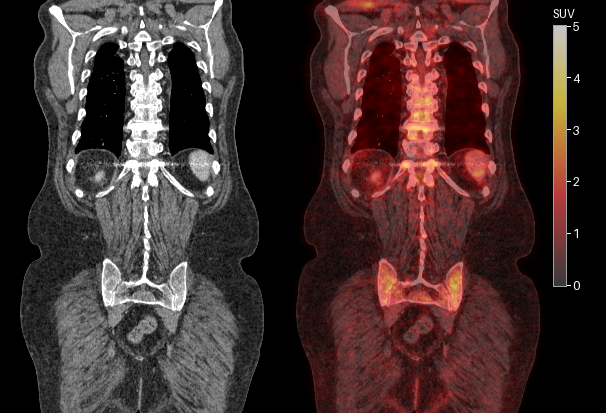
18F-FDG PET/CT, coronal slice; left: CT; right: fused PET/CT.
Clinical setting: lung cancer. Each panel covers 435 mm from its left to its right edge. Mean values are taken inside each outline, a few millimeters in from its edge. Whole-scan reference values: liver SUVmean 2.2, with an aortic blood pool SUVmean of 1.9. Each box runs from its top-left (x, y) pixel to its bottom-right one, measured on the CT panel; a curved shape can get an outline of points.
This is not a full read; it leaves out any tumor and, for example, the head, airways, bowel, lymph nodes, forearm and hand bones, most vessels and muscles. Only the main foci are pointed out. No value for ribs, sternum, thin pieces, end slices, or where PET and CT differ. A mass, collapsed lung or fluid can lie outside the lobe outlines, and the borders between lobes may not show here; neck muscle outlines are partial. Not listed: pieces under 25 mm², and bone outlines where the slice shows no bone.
The plane lies in the back part of the trunk.
| Structure | Location | Uptake |
|---|---|---|
| right kidney | (96, 173) to (101, 179) | - |
| left lower lobe | (168, 49) to (211, 153) | SUVmean 0.7, well below the liver |
| right lower lobe | (77, 62) to (124, 153) | SUVmean 0.8, well below the liver |
| left upper lobe | (174, 43) to (189, 50) | - |
| right upper lobe | (94, 43) to (120, 68) | SUVmean 0.9, below the liver |
| spleen | (190, 151) to (209, 179) | SUVmean 1.8, below the liver |
| left deep back muscles | (150, 179) to (192, 280) and (145, 9) to (162, 36) | SUVmean 0.7 |
| right deep back muscles | (99, 189) to (142, 278) and (118, 8) to (139, 36) | SUVmean 0.6 |
| left gluteus maximus | (162, 276) to (232, 412) | SUVmean 0.6 |
| right gluteus maximus | (56, 269) to (123, 412) | SUVmean 0.7 |
| left ilium | (169, 262) to (186, 309) | SUVmean 2.4 |
| right ilium | (101, 259) to (119, 303) | SUVmean 2.1 |
| sacrum | outline (145, 268) (144, 277) (148, 281) (155, 285) (165, 284) (168, 287) (173, 295) (173, 306) (175, 308) (171, 309) (159, 303) (143, 303) (142, 301) (122, 301) (121, 303) (110, 305) (113, 300) (113, 291) (122, 281) (135, 282) (139, 280) (143, 276) (143, 269) | SUVmean 2.0 |
| left scapula | outline (217, 0) (221, 0) (220, 2) (220, 5) (218, 7) (217, 10) (211, 17) (211, 20) (209, 22) (208, 27) (206, 31) (206, 35) (208, 38) (208, 41) (209, 42) (209, 49) (211, 52) (211, 56) (212, 57) (212, 62) (211, 63) (211, 71) (212, 72) (212, 76) (210, 75) (210, 71) (209, 70) (209, 54) (207, 51) (207, 41) (206, 40) (206, 35) (205, 34) (205, 31) (201, 26) (198, 26) (197, 28) (190, 29) (188, 28) (188, 25) (186, 23) (185, 23) (185, 22) (189, 22) (191, 26) (197, 26) (198, 24) (205, 24) (211, 18) (212, 16) (212, 13) (213, 12) (213, 8) (215, 5) (215, 2) | - |
| right scapula | outline (53, 5) (60, 9) (65, 23) (71, 30) (82, 31) (87, 28) (86, 24) (88, 27) (97, 27) (91, 31) (92, 36) (89, 33) (84, 33) (82, 35) (77, 34) (74, 38) (70, 51) (72, 91) (68, 78) (68, 51) (72, 36) (68, 29) (49, 10) | SUVmean 0.9 |
| vertebrae (parts of 16 levels) | (140, 7) to (142, 15) and (140, 21) to (144, 27) and (122, 27) to (126, 33) and (134, 31) to (149, 40) and (146, 39) to (161, 52) and (127, 42) to (140, 50) and (149, 51) to (154, 65) and (135, 53) to (139, 65) and (133, 73) to (144, 88) and (148, 73) to (156, 88) and (133, 90) to (158, 104) and (133, 106) to (156, 121) and (131, 122) to (156, 140) and (129, 141) to (156, 155) and outline (129, 160) (135, 160) (138, 164) (137, 170) (140, 178) (138, 185) (137, 174) (131, 170) (131, 167) (134, 167) (135, 164) (133, 162) (129, 162) and (147, 161) to (158, 185) and (131, 175) to (135, 186) and (154, 175) to (156, 185) and (141, 186) to (147, 200) and (143, 206) to (147, 221) and (145, 223) to (149, 237) and (143, 239) to (148, 249) and (143, 252) to (147, 263) | SUVmean 1.9 |
| right ribs | (94, 27) to (114, 39) and (118, 41) to (126, 47) and (85, 51) to (95, 61) and (127, 54) to (133, 65) and (82, 69) to (89, 80) and (130, 70) to (134, 80) and (131, 84) to (134, 95) and (80, 88) to (86, 98) and (131, 101) to (133, 109) and (79, 109) to (84, 119) and (72, 130) to (80, 143) and (66, 159) to (73, 170) and (116, 171) to (123, 180) and (96, 186) to (114, 196) and (76, 189) to (81, 196) | - |
| left ribs | (178, 27) to (183, 28) and (162, 36) to (173, 43) and (187, 41) to (199, 50) and (156, 53) to (164, 61) and (196, 61) to (205, 71) and (155, 68) to (161, 80) and (202, 81) to (209, 91) and (156, 83) to (161, 93) and (157, 100) to (161, 110) and (206, 103) to (211, 115) and (209, 129) to (214, 141) and (158, 144) to (161, 151) and (212, 161) to (217, 172) and outline (165, 170) (191, 194) (190, 195) (183, 192) (174, 185) (165, 175) and (206, 186) to (212, 195) | - |